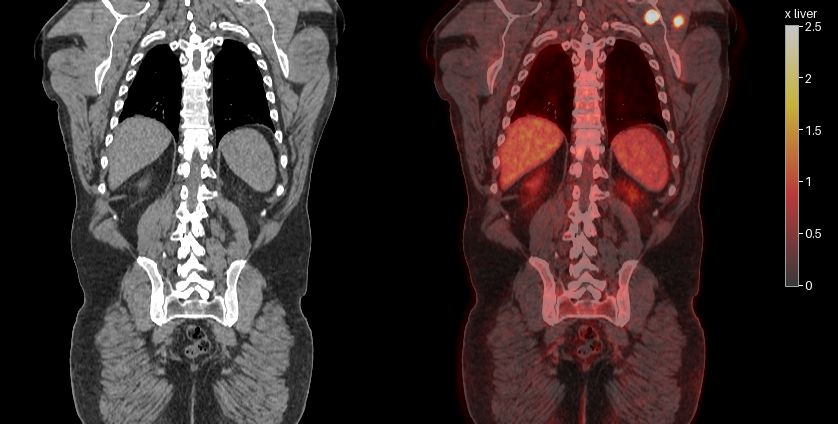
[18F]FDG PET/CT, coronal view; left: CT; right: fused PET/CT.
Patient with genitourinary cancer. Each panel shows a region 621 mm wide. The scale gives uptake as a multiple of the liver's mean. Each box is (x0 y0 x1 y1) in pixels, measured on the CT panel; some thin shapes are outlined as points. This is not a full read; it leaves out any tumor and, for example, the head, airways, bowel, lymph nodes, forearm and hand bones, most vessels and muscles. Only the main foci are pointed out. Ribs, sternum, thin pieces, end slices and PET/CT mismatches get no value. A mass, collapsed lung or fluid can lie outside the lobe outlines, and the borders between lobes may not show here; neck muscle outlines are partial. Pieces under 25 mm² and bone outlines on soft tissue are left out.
The plane lies in the back part of the trunk.
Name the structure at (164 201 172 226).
Right psoas.
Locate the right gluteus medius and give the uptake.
At (121 265 149 322); mean uptake 0.2 times the liver's.
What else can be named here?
Right gluteus maximus: (97 306 167 423); mean uptake 0.2 times the liver's
Left ilium: (225 261 244 325); mean uptake 0.6 times the liver's
Left scapula: outline 232,0 243,0 244,2 252,2 253,0 266,0 264,7 269,15 273,26 273,38 276,46 285,54 287,58 287,76 285,76 279,63 278,54 273,44 273,28 267,18 266,11 258,3 232,3; mean uptake 0.5 times the liver's
Left deep back muscles: (203 214 230 273) and (193 0 214 37); mean uptake 0.3 times the liver's
Sacrum: (162 285 225 324); mean uptake 0.6 times the liver's
Right kidney: (138 178 148 188)
Liver: (108 116 171 190); mean uptake on this slice 1.0 times the whole liver's mean
Right ribs: (142 30 164 46) and (169 41 178 50) and (132 54 143 65) and (180 54 185 63) and (182 68 186 74) and (126 69 135 80) and (119 86 127 95) and (115 101 123 112) and (110 118 117 128) and (106 135 112 145) and (179 146 182 153) and (101 158 107 168) and (178 165 182 173) and (98 184 104 192)
Right deep back muscles: (166 0 190 38) and (167 261 175 269); mean uptake 0.3 times the liver's
Left gluteus maximus: (220 302 290 423); mean uptake 0.2 times the liver's
Right lower lobe: (119 56 180 140); mean uptake 0.3 times the liver's
Vertebrae (parts of 18 levels): (185 0 190 5) and (187 11 192 20) and (191 23 195 33) and (210 23 215 29) and (191 34 201 42) and (178 38 213 53) and (186 53 192 68) and (201 53 206 70) and (184 71 206 85) and (183 86 206 98) and (182 99 207 112) and (182 114 208 127) and (184 129 208 143) and (184 146 193 158) and (198 146 206 158) and (184 163 190 177) and (201 165 207 177) and (181 186 187 198) and (197 186 216 202) and (176 203 207 235) and outline 179,223 182,237 184,238 190,233 197,245 200,246 200,254 196,254 191,247 184,258 181,242 178,239 176,241 171,239 and (200 223 203 235) and (177 248 181 258) and (201 248 204 254) and outline 191,253 196,259 197,264 201,265 203,269 191,267 183,277 181,270 191,258 and (177 266 180 275) and outline 193,272 195,272 201,280 211,283 210,290 196,280 188,282 182,290 177,288 178,283 187,280; mean uptake 0.7 times the liver's
Right upper lobe: (141 45 172 65); mean uptake 0.4 times the liver's
Spleen: (220 129 276 190); mean uptake 0.8 times the liver's
Right ilium: (138 257 163 324); mean uptake 0.5 times the liver's
Right scapula: outline 103,0 108,0 114,10 121,15 128,15 129,13 139,11 140,9 143,9 146,4 148,4 148,7 144,12 138,14 137,16 125,16 117,24 112,36 112,50 109,65 102,77 99,93 97,91 95,73 96,69 103,60 106,60 109,57 111,48 110,36 116,22 114,15 104,5; mean uptake 0.4 times the liver's
Left gluteus medius: (238 266 265 325); mean uptake 0.2 times the liver's
Left lower lobe: (213 39 272 143); mean uptake 0.2 times the liver's
Left ribs: (220 23 248 37) and (214 36 222 44) and (249 43 260 53) and (256 60 266 68) and (205 69 209 78) and (263 77 271 87) and (266 92 273 102) and (270 109 277 121) and (275 131 281 142) and (209 144 212 153) and (281 156 285 168) and (209 169 215 177) and (278 186 282 194) and (262 210 265 215)
A focus of increased uptake lies at the level of the lower neck or upper chest, 11 cm left of the midline, next to the left scapula, at (252 9 266 23); peak above 2.5 times the liver's mean, the top of the scale. A focus of increased uptake lies at the level of the lower neck or upper chest, 15 cm left of the midline, at (281 15 290 27); peak above 2.5 times the liver's mean, the top of the scale.